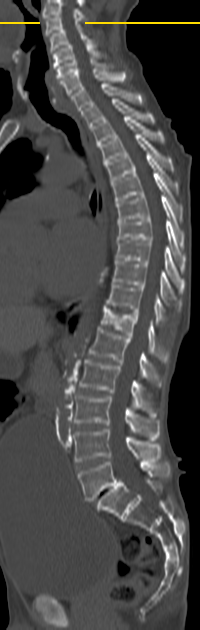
Sagittal CT along the spine; the yellow line, broken over the vertebra, marks the level of the next picture.
Level: C3.
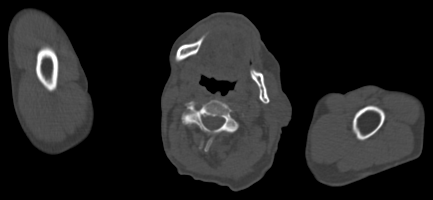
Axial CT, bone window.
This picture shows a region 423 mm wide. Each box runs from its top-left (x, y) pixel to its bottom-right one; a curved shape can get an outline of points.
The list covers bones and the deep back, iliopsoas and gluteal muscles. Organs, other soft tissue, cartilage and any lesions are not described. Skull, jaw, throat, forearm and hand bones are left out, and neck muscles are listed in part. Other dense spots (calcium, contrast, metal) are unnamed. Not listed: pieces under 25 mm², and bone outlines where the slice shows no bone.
[{"structure": "part of C2", "location": "(204, 137) to (214, 150)"}, {"structure": "C3", "location": "(182, 100) to (237, 133)"}, {"structure": "left humerus", "location": "(353, 104) to (385, 139)"}, {"structure": "right humerus", "location": "(35, 43) to (58, 90)"}]